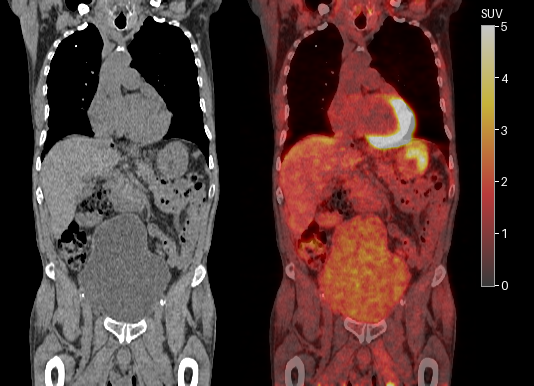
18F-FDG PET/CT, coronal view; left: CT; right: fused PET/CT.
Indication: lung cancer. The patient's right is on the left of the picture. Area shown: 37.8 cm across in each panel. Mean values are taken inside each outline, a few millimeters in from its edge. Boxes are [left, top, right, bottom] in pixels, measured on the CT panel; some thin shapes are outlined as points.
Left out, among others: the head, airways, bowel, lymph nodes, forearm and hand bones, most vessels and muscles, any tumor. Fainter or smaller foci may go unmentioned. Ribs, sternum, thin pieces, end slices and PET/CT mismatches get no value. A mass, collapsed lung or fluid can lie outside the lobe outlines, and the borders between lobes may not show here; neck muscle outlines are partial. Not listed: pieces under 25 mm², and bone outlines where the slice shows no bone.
The plane lies in the middle of the trunk.
The urinary bladder is at [113, 313, 139, 321], peak SUV 2.8 in this picture. Gallbladder: [77, 182, 92, 201]. Liver, [41, 137, 119, 237], SUVmean about 1.9. Left lower lobe, [164, 116, 208, 160], SUVmean about 0.6, well below the liver. The right lower lobe is at [44, 118, 92, 151] and [41, 152, 44, 158], SUVmean about 0.3, well below the liver. The right middle lobe is at [46, 88, 95, 121], SUVmean about 0.3, well below the liver. Left upper lobe [129, 17, 201, 123]: SUVmean about 0.3, well below the liver. Right upper lobe, [46, 24, 101, 91], SUVmean about 0.3, well below the liver. The pancreas is at [112, 174, 131, 194] and [137, 161, 153, 177], SUVmean about 1.7, similar to the liver. Stomach, [154, 141, 186, 177] and [131, 152, 139, 156], SUVmean about 2.8, above the liver. Left thyroid lobe [126, 9, 136, 29]: SUVmean about 1.5, below the liver. The right thyroid lobe is at [105, 7, 114, 29]. Myocardium, outline 150,101 159,101 165,105 165,108 170,112 170,125 158,140 133,140 128,136 127,131 141,137 150,137 155,135 162,126 164,114 158,106 151,104, over SUV 5, where the scale ends. Left atrium at [115, 112, 129, 128]. Right atrium [88, 97, 113, 134]: SUVmean about 1.4, below the liver. Left ventricle, [127, 103, 163, 136], SUVmean about 1.8, similar to the liver. Aorta [103, 51, 131, 96]: SUVmean about 1.0, below the liver. Left external iliac or femoral artery at [159, 294, 165, 304]. Right external iliac or femoral artery: [79, 287, 83, 299]. Left external iliac or femoral vein at [154, 302, 161, 329]. Right external iliac or femoral vein, [83, 298, 90, 329], SUVmean about 1.0, below the liver. Inferior vena cava [95, 131, 111, 151]: SUVmean about 1.5, below the liver. Portal and splenic vein at [110, 172, 120, 177]. The pulmonary artery is at [121, 67, 140, 87], SUVmean about 1.1, below the liver. Left iliopsoas [164, 272, 192, 353]: SUVmean about 0.9. The right iliopsoas is at [57, 274, 80, 340], SUVmean about 0.9. The left pubic bone is at [126, 319, 146, 342], SUVmean about 0.8. Left ilium, [191, 264, 205, 286], SUVmean about 0.9. Right pubic bone [104, 317, 123, 342]: SUVmean about 1.1. Right ilium at [45, 262, 54, 278]. The left clavicle is at [151, 0, 159, 6]. Right clavicle at [78, 4, 87, 14]. The left femur is at [177, 356, 197, 385], SUVmean about 0.3. Right femur, [45, 356, 63, 385], SUVmean about 0.3. The right ribs are at [77, 22, 86, 29] and [63, 30, 72, 36] and [53, 39, 59, 46] and [48, 52, 53, 59] and [44, 66, 48, 74] and [43, 86, 45, 95] and [45, 105, 48, 119] and [40, 129, 45, 143] and [37, 156, 39, 170] and [37, 187, 42, 199]. Left ribs at [154, 17, 164, 21] and [169, 21, 178, 25] and [185, 32, 189, 36] and [191, 45, 196, 51] and [195, 58, 200, 66] and [197, 77, 200, 85] and [199, 99, 205, 111] and [204, 126, 210, 138] and [209, 156, 212, 168] and [209, 184, 214, 196].